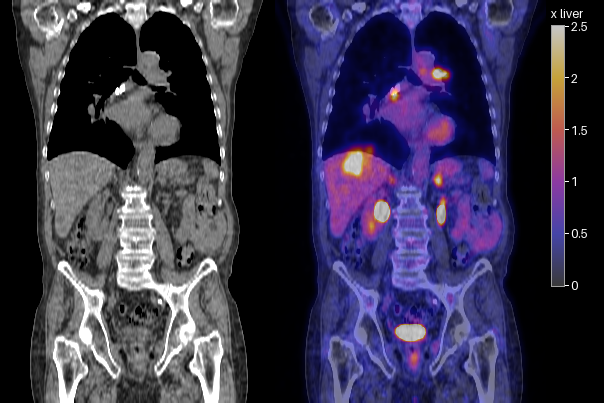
FDG PET/CT, coronal slice; CT on the left, PET fused with CT on the right.
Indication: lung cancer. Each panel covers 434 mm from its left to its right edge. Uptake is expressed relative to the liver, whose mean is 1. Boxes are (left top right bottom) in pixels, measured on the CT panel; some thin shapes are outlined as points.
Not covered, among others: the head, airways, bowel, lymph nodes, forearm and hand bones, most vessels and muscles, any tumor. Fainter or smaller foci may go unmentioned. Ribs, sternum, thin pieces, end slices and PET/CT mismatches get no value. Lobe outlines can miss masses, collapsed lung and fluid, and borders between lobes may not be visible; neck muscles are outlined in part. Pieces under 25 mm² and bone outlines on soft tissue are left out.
The plane lies in the middle of the trunk.
[{"structure": "left adrenal", "location": "(157 175 159 180)"}, {"structure": "bladder", "location": "(122 328 143 333)", "uptake": "peak above the display maximum of 2.5 x liver"}, {"structure": "right kidney", "location": "(86 194 108 240)", "uptake": "about 1.3 x liver"}, {"structure": "liver", "location": "(50 156 113 236)", "uptake": "mean uptake on this slice 1.0 times the whole liver's mean"}, {"structure": "lower lobe of the left lung", "location": "(155 106 219 161)", "uptake": "about 0.2 x liver"}, {"structure": "lower lobe of the right lung", "location": "(47 87 133 168)", "uptake": "about 0.3 x liver"}, {"structure": "upper lobe of the left lung", "location": "(140 12 215 127)", "uptake": "about 0.2 x liver"}, {"structure": "upper lobe of the right lung", "location": "(60 12 135 90)", "uptake": "about 0.2 x liver"}, {"structure": "pancreas", "location": "(179 178 193 183)"}, {"structure": "spleen", "location": "(203 159 218 177)", "uptake": "about 0.7 x liver"}, {"structure": "stomach with its contents", "location": "(157 159 187 177)", "uptake": "about 1.0 x liver; in or next to it: peak above the display maximum of 2.5 x liver"}, {"structure": "heart muscle", "location": "(153 116 179 143)"}, {"structure": "left atrium", "location": "(111 97 150 127)", "uptake": "about 0.8 x liver"}, {"structure": "aorta", "location": "(137 141 155 183) and (143 53 159 65)", "uptake": "about 0.8 x liver"}, {"structure": "pulmonary artery", "location": "(148 72 166 86)"}, {"structure": "left gluteus medius", "location": "(201 272 225 327)", "uptake": "about 0.3 x liver"}, {"structure": "right gluteus medius", "location": "(47 272 68 340)", "uptake": "about 0.3 x liver"}, {"structure": "left gluteus minimus", "location": "(188 284 208 330)", "uptake": "about 0.3 x liver"}, {"structure": "right gluteus minimus", "location": "(62 287 83 336)", "uptake": "about 0.4 x liver"}, {"structure": "left iliopsoas muscle", "location": "outline 155,212 158,212 159,218 167,231 173,253 172,271 178,275 179,272 187,272 188,269 194,269 196,266 197,271 194,277 191,277 186,283 181,283 180,286 175,286 166,277 163,262 157,249 157,228 154,224", "uptake": "about 0.3 x liver"}, {"structure": "right psoas muscle", "location": "(97 216 116 268)", "uptake": "about 0.4 x liver"}, {"structure": "right iliopsoas muscle", "location": "(77 272 102 290)", "uptake": "about 0.4 x liver"}, {"structure": "left iliac bone, acetabulum and ischium", "location": "outline 204,259 212,259 216,266 216,271 209,271 189,291 187,308 195,325 194,330 192,333 187,334 187,343 171,356 161,374 155,374 156,362 157,359 162,358 172,318 172,309 166,299 168,287 170,284 172,287 181,287 182,284 187,284 188,281 191,281 197,274", "uptake": "about 0.3 x liver"}, {"structure": "right iliac bone, acetabulum and ischium", "location": "outline 59,262 67,262 74,277 81,284 89,287 90,291 100,291 102,294 99,318 107,337 111,358 120,369 118,377 112,377 109,374 103,362 97,361 91,347 87,346 82,340 80,328 85,311 83,297 77,287 59,271", "uptake": "about 0.4 x liver"}, {"structure": "sacrum", "location": "(117 275 165 296)", "uptake": "about 0.6 x liver"}, {"structure": "left clavicle", "location": "(181 0 190 5)"}, {"structure": "right clavicle", "location": "(78 3 89 11)"}, {"structure": "left femur", "location": "(185 331 222 402)", "uptake": "about 0.2 x liver"}, {"structure": "right femur", "location": "(53 337 87 402)", "uptake": "about 0.2 x liver"}, {"structure": "left humerus", "location": "(210 0 238 27)", "uptake": "about 0.1 x liver"}, {"structure": "right humerus", "location": "(34 3 58 33)", "uptake": "about 0.1 x liver"}, {"structure": "left scapula", "location": "(196 3 201 11) and (213 25 216 27)"}, {"structure": "right scapula", "location": "outline 61,16 63,19 63,24 60,33 58,33 57,36 51,36 50,40 47,40 46,34 48,31 54,30 56,25 59,24 59,19 and (67 12 76 21) and (45 0 54 5)"}, {"structure": "vertebrae (parts of 8 levels)", "location": "(132 3 139 5) and (126 3 145 18) and (130 19 141 27) and (126 187 140 190) and (118 194 148 211) and (119 216 153 230) and (120 234 153 252) and (116 256 153 274)", "uptake": "about 0.6 x liver"}, {"structure": "right ribs", "location": "(98 6 118 15) and (82 25 88 30) and (63 56 68 65) and (59 72 63 77) and (53 91 59 96) and (51 103 56 111) and (47 122 51 133) and (42 147 46 155) and (45 172 48 180)"}, {"structure": "left ribs", "location": "(157 6 173 11) and (183 22 189 27) and (196 41 201 46) and (202 56 207 65) and (207 75 211 83) and (211 94 215 99) and (215 109 219 118) and (217 125 221 136) and (220 147 224 158) and (220 172 223 180) and (219 200 221 205)"}]
Increased uptake in or close to the right kidney lies at (99 200 114 221); peak above the display maximum of 2.5 x liver.
There is a focus of increased uptake in the chest, left of the midline, next to the upper lobe of the left lung and the pulmonary artery (peak above the display maximum of 2.5 x liver), at (157 66 174 80). Focal uptake in the chest, right of the midline, next to the lower lobe of the right lung, at (68 147 96 174): peak above the display maximum of 2.5 x liver. A focus of increased uptake lies in the chest, right of the midline, next to the left atrium, at (115 91 124 102); peak above the display maximum of 2.5 x liver.
Further areas of uptake in the abdomen or pelvis: (162 200 170 224) and (160 175 165 183); highest among them: peak above the display maximum of 2.5 x liver.